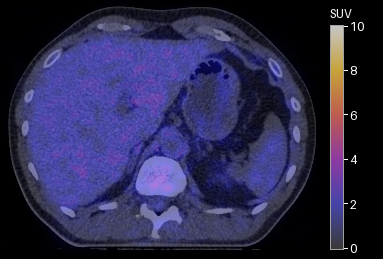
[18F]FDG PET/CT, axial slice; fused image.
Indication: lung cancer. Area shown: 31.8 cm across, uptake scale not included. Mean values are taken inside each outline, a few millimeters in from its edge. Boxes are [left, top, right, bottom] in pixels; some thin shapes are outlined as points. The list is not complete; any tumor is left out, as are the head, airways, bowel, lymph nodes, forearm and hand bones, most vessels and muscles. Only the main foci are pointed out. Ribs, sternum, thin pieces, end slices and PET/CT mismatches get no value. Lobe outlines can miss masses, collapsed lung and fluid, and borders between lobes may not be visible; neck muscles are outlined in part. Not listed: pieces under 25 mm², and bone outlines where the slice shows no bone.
The slice passes through the abdomen.
[{"structure": "left adrenal", "location": "[197, 143, 205, 154]"}, {"structure": "right adrenal", "location": "[128, 143, 143, 172]"}, {"structure": "left kidney", "location": "[217, 175, 227, 183]"}, {"structure": "liver", "location": "[29, 36, 222, 205]", "uptake": "mean SUV 2.0"}, {"structure": "spleen", "location": "[228, 115, 287, 195]", "uptake": "mean SUV 1.5, below the liver"}, {"structure": "stomach with its contents", "location": "[183, 58, 239, 139]", "uptake": "mean SUV 1.3, below the liver"}, {"structure": "aorta", "location": "[161, 133, 183, 157]", "uptake": "mean SUV 1.5, below the liver"}, {"structure": "IVC", "location": "[134, 132, 148, 142]"}, {"structure": "portal or splenic vein", "location": "[117, 95, 130, 112]"}, {"structure": "left paraspinal muscles", "location": "[164, 213, 253, 239]", "uptake": "mean SUV 0.8"}, {"structure": "right paraspinal muscles", "location": "[74, 212, 151, 237]", "uptake": "mean SUV 0.8"}, {"structure": "vertebrae (parts of two levels)", "location": "[136, 157, 184, 196] and [139, 205, 145, 214] and [169, 206, 180, 222] and [144, 211, 172, 237]", "uptake": "mean SUV 2.0"}, {"structure": "right ribs", "location": "[44, 49, 60, 66] and [24, 90, 33, 100] and [23, 121, 26, 134] and [29, 163, 37, 179] and [98, 203, 117, 209] and [61, 207, 73, 215]"}, {"structure": "left ribs", "location": "[268, 58, 280, 75] and [291, 98, 299, 109] and [294, 126, 299, 140] and [288, 166, 294, 180] and [252, 203, 267, 212] and [209, 209, 231, 212]"}]